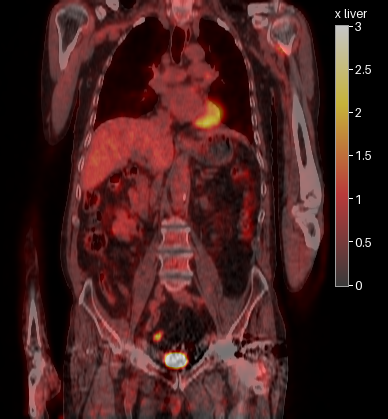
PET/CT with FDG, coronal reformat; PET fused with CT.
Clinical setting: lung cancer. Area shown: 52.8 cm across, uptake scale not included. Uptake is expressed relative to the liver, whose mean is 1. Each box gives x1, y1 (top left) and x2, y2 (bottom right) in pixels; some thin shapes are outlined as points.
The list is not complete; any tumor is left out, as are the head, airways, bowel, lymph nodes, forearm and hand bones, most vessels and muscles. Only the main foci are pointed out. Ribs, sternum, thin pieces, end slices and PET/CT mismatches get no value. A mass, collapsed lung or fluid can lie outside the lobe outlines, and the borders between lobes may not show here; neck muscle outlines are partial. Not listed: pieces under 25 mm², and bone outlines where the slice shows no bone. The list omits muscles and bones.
The plane lies in the middle of the trunk.
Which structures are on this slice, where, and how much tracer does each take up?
[{"structure": "left adrenal", "location": "x1=195 y1=175 x2=202 y2=187"}, {"structure": "bladder", "location": "x1=158 y1=353 x2=187 y2=368", "uptake": "peak above the display maximum of 3 x liver"}, {"structure": "liver", "location": "x1=81 y1=119 x2=173 y2=190 and x1=198 y1=128 x2=232 y2=137", "uptake": "here 1.0 times the whole liver's mean"}, {"structure": "lower lobe of the left lung", "location": "x1=242 y1=131 x2=251 y2=140"}, {"structure": "lower lobe of the right lung", "location": "x1=95 y1=119 x2=104 y2=127 and x1=134 y1=113 x2=139 y2=115"}, {"structure": "middle lobe of the right lung", "location": "x1=97 y1=81 x2=156 y2=118", "uptake": "about 0.3 x liver"}, {"structure": "upper lobe of the left lung", "location": "x1=199 y1=19 x2=251 y2=130", "uptake": "about 0.2 x liver"}, {"structure": "upper lobe of the right lung", "location": "x1=103 y1=19 x2=168 y2=87", "uptake": "about 0.2 x liver"}, {"structure": "stomach with its contents", "location": "x1=185 y1=134 x2=233 y2=165", "uptake": "about 0.4 x liver"}, {"structure": "heart muscle", "location": "x1=194 y1=103 x2=220 y2=127", "uptake": "up to 2.3 x liver"}, {"structure": "left atrium", "location": "x1=163 y1=84 x2=202 y2=121", "uptake": "about 0.7 x liver"}, {"structure": "right atrium", "location": "x1=158 y1=109 x2=168 y2=118"}, {"structure": "left ventricle", "location": "x1=197 y1=109 x2=207 y2=121"}, {"structure": "aorta", "location": "x1=170 y1=156 x2=189 y2=205 and x1=185 y1=44 x2=204 y2=58", "uptake": "about 0.7 x liver"}, {"structure": "left iliac artery", "location": "x1=191 y1=294 x2=201 y2=302 and x1=211 y1=331 x2=215 y2=340"}, {"structure": "right iliac artery", "location": "x1=150 y1=300 x2=158 y2=309"}, {"structure": "right external iliac artery", "location": "x1=137 y1=341 x2=141 y2=343"}, {"structure": "left iliac vein", "location": "x1=177 y1=291 x2=190 y2=302"}, {"structure": "left external iliac or femoral vein", "location": "x1=205 y1=335 x2=212 y2=346"}, {"structure": "right common iliac vein", "location": "x1=154 y1=285 x2=162 y2=299"}, {"structure": "right external iliac or femoral vein", "location": "x1=139 y1=341 x2=146 y2=349"}, {"structure": "IVC", "location": "x1=150 y1=116 x2=170 y2=133 and x1=150 y1=166 x2=163 y2=205", "uptake": "about 0.7 x liver"}, {"structure": "portal or splenic vein", "location": "x1=128 y1=153 x2=144 y2=165 and x1=203 y1=169 x2=215 y2=177"}, {"structure": "pulmonary artery", "location": "x1=161 y1=66 x2=206 y2=83", "uptake": "about 0.8 x liver"}]
Further areas of uptake in the abdomen or pelvis: x1=156 y1=335 x2=159 y2=337; up to 2.4 x liver.